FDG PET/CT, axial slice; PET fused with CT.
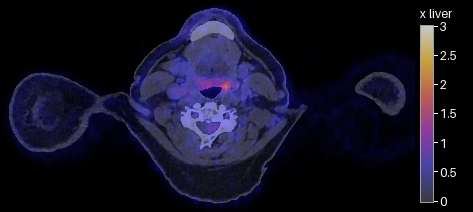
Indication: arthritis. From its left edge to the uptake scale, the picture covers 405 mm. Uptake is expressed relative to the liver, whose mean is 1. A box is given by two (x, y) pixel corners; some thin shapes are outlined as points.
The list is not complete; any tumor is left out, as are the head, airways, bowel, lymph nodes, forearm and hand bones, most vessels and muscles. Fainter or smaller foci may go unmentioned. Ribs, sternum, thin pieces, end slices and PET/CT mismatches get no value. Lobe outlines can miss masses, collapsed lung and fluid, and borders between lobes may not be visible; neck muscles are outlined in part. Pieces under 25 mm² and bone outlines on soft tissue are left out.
Level of the middle cervical spine.
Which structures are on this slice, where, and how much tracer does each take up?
Cervical vertebrae (parts of two levels): (191, 103)-(223, 122) and (181, 107)-(187, 114) and (231, 110)-(238, 117) and outline (182, 118) (193, 121) (196, 128) (207, 137) (216, 132) (220, 124) (227, 126) (235, 121) (235, 126) (232, 131) (219, 134) (213, 140) (212, 148) (205, 146) (200, 151) (199, 137) (192, 129) (181, 125) and (222, 120)-(233, 123); mean uptake 0.5 times the liver's
A focus of increased uptake lies at the level of the middle of the neck, left of the midline, in front of the spine, at (222, 82)-(229, 88); peak uptake 2.0 times the liver's mean.